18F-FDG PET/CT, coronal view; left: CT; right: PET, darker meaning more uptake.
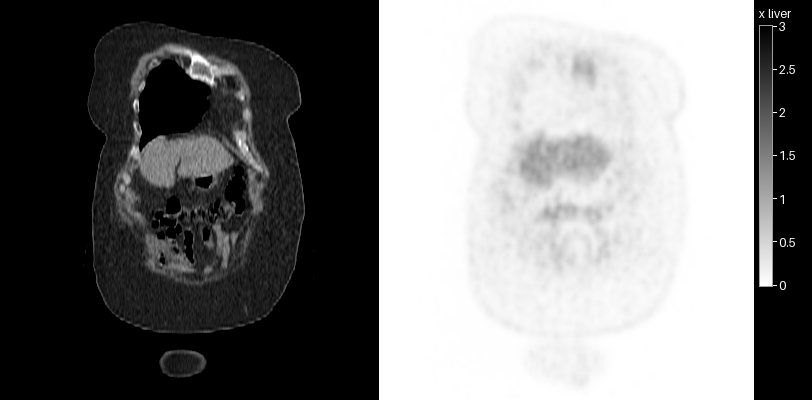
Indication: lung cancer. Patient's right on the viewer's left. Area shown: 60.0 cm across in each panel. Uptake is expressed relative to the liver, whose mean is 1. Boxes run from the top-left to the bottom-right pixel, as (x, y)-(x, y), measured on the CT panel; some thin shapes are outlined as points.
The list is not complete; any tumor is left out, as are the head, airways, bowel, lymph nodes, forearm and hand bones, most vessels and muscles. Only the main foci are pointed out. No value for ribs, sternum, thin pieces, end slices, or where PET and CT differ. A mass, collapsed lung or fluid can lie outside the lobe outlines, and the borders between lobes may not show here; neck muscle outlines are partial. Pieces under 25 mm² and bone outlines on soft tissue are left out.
The plane lies in the front part of the trunk.
| Structure | Location | Uptake |
|---|---|---|
| liver | (141, 137)-(233, 186) | here 1.0 times the whole liver's mean |
| right middle lobe | (140, 97)-(206, 146) | mean uptake 0.2 times the liver's |
| right upper lobe | (141, 62)-(204, 99) | mean uptake 0.2 times the liver's |
| stomach | (191, 175)-(217, 190) | mean uptake 0.4 times the liver's |
| sternum | (190, 53)-(214, 83) | - |
| right ribs | (133, 100)-(138, 111) and (134, 122)-(141, 133) | - |